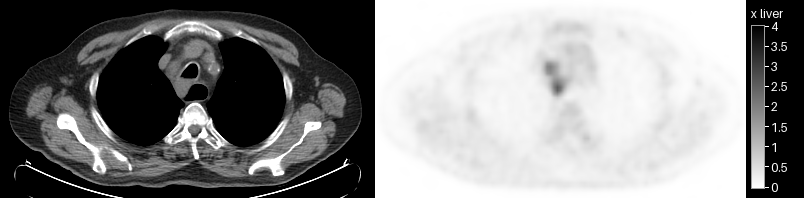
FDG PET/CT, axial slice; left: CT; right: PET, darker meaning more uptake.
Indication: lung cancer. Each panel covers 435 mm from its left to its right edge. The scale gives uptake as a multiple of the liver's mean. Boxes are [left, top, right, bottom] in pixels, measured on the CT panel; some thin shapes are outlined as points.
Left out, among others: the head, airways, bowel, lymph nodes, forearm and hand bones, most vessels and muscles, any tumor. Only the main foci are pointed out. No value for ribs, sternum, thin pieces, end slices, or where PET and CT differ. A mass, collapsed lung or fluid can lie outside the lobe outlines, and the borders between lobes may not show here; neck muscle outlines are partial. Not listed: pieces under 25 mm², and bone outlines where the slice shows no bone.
Chest.
| Structure | Location | Uptake |
|---|---|---|
| left upper lobe | [206, 39, 283, 144] | mean uptake 0.1 times the liver's |
| right upper lobe | [98, 36, 182, 144] | mean uptake 0.2 times the liver's |
| left deep back muscles | [198, 143, 220, 160] | mean uptake 0.4 times the liver's |
| right deep back muscles | [163, 142, 190, 160] | mean uptake 0.3 times the liver's |
| left scapula | outline 308,121 318,121 320,126 307,132 300,143 284,156 281,161 281,174 274,174 267,165 249,171 257,160 287,151 300,139 | - |
| right scapula | outline 64,112 72,115 89,141 110,143 113,149 125,156 130,167 112,152 111,155 102,155 100,152 104,170 95,170 89,149 78,141 71,130 57,125 57,116 | mean uptake 0.5 times the liver's |
| sternum | [166, 22, 218, 38] | - |
| vertebrae (parts of two levels) | [182, 103, 207, 124] and [169, 124, 190, 144] and [199, 129, 218, 148] and [190, 139, 198, 158] | - |
| right ribs | [127, 33, 139, 45] and [90, 76, 97, 95] and [94, 111, 112, 139] and [164, 119, 182, 141] | - |
| left ribs | [243, 34, 258, 43] and [284, 77, 291, 98] and [207, 121, 227, 145] and [257, 122, 285, 150] | - |
There is a focus of increased uptake in the chest, right of the midline (peak uptake 2.6 times the liver's mean), at [170, 62, 189, 94].